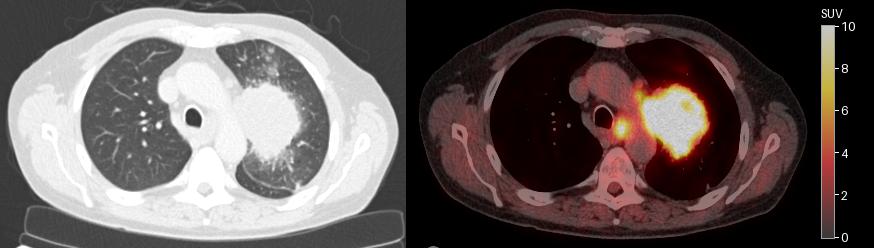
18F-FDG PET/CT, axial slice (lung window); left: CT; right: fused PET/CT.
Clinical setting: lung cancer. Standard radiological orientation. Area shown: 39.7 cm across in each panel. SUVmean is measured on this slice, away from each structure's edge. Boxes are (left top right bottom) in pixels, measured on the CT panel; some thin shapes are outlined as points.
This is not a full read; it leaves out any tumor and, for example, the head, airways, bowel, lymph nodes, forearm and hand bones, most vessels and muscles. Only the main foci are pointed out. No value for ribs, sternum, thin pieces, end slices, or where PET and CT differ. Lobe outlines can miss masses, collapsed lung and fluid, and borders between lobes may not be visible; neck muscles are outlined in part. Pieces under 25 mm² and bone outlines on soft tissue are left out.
Chest.
[{"structure": "left lower lobe", "location": "(235 171 293 199)"}, {"structure": "left upper lobe", "location": "outline 246,40 269,41 293,55 313,78 325,103 330,132 326,153 317,173 299,190 264,184 237,170 238,163 246,155 251,160 258,160 262,166 269,164 272,170 285,160 291,172 293,168 289,163 293,159 284,156 293,150 297,139 306,131 299,97 278,76 252,73 238,82 218,56 218,46", "uptake": "SUVmean about 0.6"}, {"structure": "right upper lobe", "location": "(81 38 191 190)", "uptake": "SUVmean about 0.4"}, {"structure": "aorta", "location": "(177 63 245 160)", "uptake": "SUVmean about 1.6"}, {"structure": "left deep back muscles", "location": "(210 206 253 225)", "uptake": "SUVmean about 1.3"}, {"structure": "right deep back muscles", "location": "(157 203 200 224)", "uptake": "SUVmean about 1.3"}, {"structure": "left scapula", "location": "outline 361,134 366,134 369,138 368,147 355,156 341,181 317,202 317,198 342,176", "uptake": "SUVmean about 1.4"}, {"structure": "right scapula", "location": "outline 43,124 55,128 56,144 62,165 69,176 84,188 89,205 85,202 80,188 61,168 52,142 42,135", "uptake": "SUVmean about 1.4"}, {"structure": "sternum", "location": "(186 28 219 46)"}, {"structure": "vertebra", "location": "(172 149 234 208)", "uptake": "SUVmean about 1.9"}, {"structure": "right ribs", "location": "(73 71 92 110) and (78 146 89 174) and (170 172 187 185) and (109 191 142 205)"}, {"structure": "left ribs", "location": "(301 58 323 91) and (329 123 337 159) and (226 176 233 185) and outline 312,188 316,188 313,194 302,204 294,208 278,210 278,206 286,205 290,198"}]
Increased uptake in the chest, left of the midline, next to the aorta and the left upper lobe covers (224 82 300 162) (peak over SUV 10, where the scale ends). Focal uptake in the chest, near the midline, next to the aorta, at (199 115 224 142): peak over SUV 10, where the scale ends.